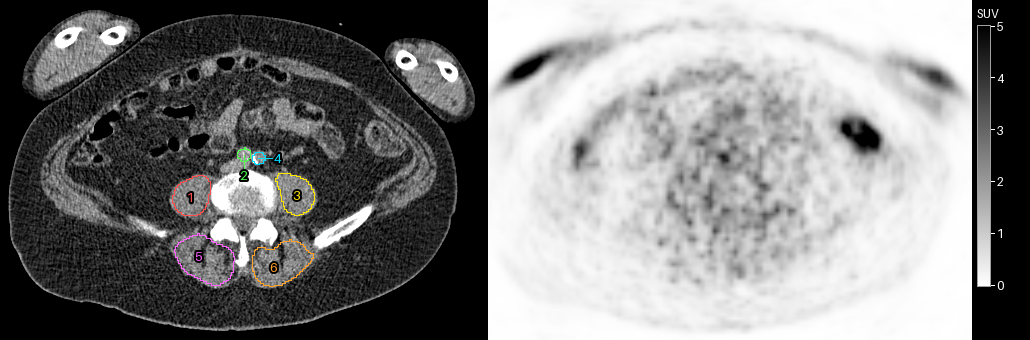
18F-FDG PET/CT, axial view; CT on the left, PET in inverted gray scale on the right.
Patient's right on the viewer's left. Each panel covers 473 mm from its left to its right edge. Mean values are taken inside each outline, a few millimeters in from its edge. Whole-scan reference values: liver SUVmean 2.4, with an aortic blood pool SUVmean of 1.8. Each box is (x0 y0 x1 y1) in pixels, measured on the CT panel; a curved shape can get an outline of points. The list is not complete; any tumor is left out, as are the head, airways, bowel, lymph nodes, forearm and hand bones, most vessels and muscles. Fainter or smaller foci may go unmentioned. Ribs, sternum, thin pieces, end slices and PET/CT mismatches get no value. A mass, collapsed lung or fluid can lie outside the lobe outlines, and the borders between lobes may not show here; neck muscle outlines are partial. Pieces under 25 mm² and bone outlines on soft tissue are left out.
Level of the iliac crests.
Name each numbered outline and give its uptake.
1: right psoas, SUVmean 1.9
2: right common iliac artery
3: left psoas, SUVmean 1.3
4: left common iliac artery
5: right deep back muscles, SUVmean 1.1
6: left deep back muscles, SUVmean 1.2
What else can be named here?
Left ilium: outline 368,204 373,205 373,209 359,226 330,245 320,249 314,246 315,238 324,230; SUVmean 1.1
Right ilium: (129 216 165 237)
Vertebrae (parts of two levels): (212 170 271 209) and (211 219 228 238) and (258 219 277 241) and (215 224 237 240) and (251 224 271 245) and (237 236 248 265); SUVmean 2.1
There is a focus of increased uptake in or next to an elbow, forearm or hand (peak above SUV 5, the top of the scale), at (22 55 60 79).
Further areas of uptake in the abdomen or pelvis: (353 122 391 149); peak above SUV 5, the top of the scale.